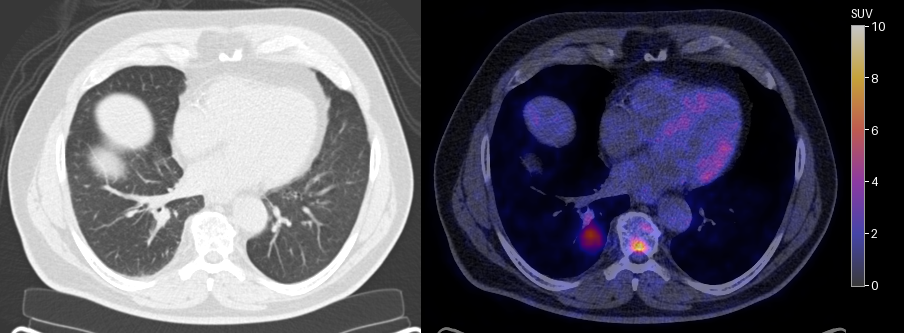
18F-FDG PET/CT, axial view (lung window); CT on the left, PET fused with CT on the right.
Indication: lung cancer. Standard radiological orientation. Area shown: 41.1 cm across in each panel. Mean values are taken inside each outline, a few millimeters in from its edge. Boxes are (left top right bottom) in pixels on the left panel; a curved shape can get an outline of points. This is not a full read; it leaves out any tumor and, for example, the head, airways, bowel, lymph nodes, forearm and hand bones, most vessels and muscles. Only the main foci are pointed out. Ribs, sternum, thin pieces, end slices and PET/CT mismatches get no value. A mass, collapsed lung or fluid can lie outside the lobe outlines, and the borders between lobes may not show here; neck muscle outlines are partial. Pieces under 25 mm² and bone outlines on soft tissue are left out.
Lower chest and upper abdomen.
[{"structure": "liver", "location": "(101 98 147 143)", "uptake": "SUVmean about 1.7"}, {"structure": "left lower lobe", "location": "(247 138 369 284)", "uptake": "SUVmean about 0.5"}, {"structure": "right lower lobe", "location": "(65 129 204 277)", "uptake": "SUVmean about 0.6"}, {"structure": "right middle lobe", "location": "(70 66 186 150)", "uptake": "SUVmean about 0.3"}, {"structure": "left upper lobe", "location": "(312 71 368 167)", "uptake": "SUVmean about 0.1"}, {"structure": "myocardium", "location": "outline 292,91 314,100 318,109 317,136 308,157 294,176 268,183 262,177 286,168 309,133 312,123 309,104 301,99 287,100 273,110 257,130 231,139 228,137 259,107", "uptake": "SUVmean about 2.9"}, {"structure": "left atrium", "location": "(188 152 261 191)", "uptake": "SUVmean about 1.2"}, {"structure": "right atrium", "location": "(173 101 221 157)", "uptake": "SUVmean about 1.1"}, {"structure": "left ventricle", "location": "(228 100 311 176)", "uptake": "SUVmean about 1.9"}, {"structure": "right ventricle", "location": "(205 78 291 136)", "uptake": "SUVmean about 1.4"}, {"structure": "aorta", "location": "(233 197 267 233)", "uptake": "SUVmean about 1.7"}, {"structure": "left deep back muscles", "location": "(216 274 264 304)", "uptake": "SUVmean about 0.9"}, {"structure": "right deep back muscles", "location": "(155 272 204 302)", "uptake": "SUVmean about 0.8"}, {"structure": "vertebrae (parts of two levels)", "location": "(179 212 244 280) and (207 278 212 288)", "uptake": "SUVmean about 2.1 outside the focus"}, {"structure": "right ribs", "location": "(82 71 107 88) and (56 135 64 180) and outline 75,234 108,271 125,280 154,281 154,284 137,290 125,290 111,284 91,267 76,242"}, {"structure": "left ribs", "location": "(342 80 351 88) and (370 140 378 182) and outline 355,235 351,248 337,268 308,291 288,294 262,284 263,280 295,286 311,280 329,267"}]
Focal uptake in the spine, at (205 238 222 252): peak SUV 9.1 in this picture. There is a focus of increased uptake in the right lung field, in or next to the right lower lobe (peak SUV 6.4 in this picture), at (155 216 177 248).